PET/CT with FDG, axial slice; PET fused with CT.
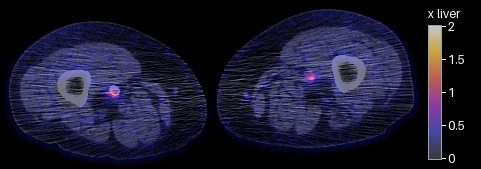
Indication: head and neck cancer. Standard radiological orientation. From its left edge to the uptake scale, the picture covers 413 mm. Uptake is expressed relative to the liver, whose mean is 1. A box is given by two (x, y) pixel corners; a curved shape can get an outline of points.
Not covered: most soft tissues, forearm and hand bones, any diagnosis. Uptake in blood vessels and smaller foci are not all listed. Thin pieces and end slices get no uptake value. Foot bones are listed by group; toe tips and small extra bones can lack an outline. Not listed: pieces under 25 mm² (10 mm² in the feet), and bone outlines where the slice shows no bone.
The slice passes through the thighs.
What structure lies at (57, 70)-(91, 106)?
Right femur, mean uptake 0.1 times the liver's.
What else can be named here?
Left femur: (331, 55)-(365, 92); mean uptake 0.1 times the liver's